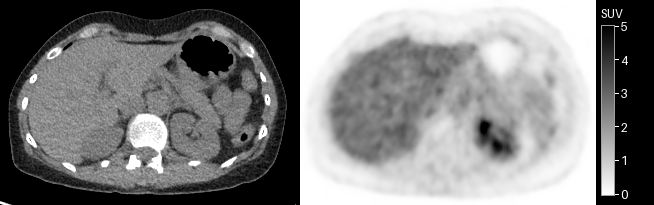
18F-FDG PET/CT, transverse slice; left: CT; right: PET, darker meaning more uptake.
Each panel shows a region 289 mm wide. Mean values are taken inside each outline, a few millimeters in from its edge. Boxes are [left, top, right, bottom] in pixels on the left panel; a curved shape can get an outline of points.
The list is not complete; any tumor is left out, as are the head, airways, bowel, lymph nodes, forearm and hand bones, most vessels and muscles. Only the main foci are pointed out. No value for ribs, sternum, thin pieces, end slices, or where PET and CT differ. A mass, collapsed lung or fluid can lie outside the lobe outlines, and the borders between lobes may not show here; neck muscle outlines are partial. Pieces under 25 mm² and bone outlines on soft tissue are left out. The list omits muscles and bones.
Abdomen.
Structures:
Left adrenal gland: [174, 102, 186, 108]
Right adrenal gland: [116, 114, 127, 121]
Left kidney: [171, 112, 219, 158]; SUVmean 3.4
Right kidney: [84, 128, 123, 156]
Liver: [28, 37, 179, 162]; SUVmean 2.6
Pancreas: outline 159,69 203,92 221,120 219,127 214,127 188,108 170,80 156,75; SUVmean 1.8
Stomach: [176, 34, 235, 88]; SUVmean 0.7
Aorta: [147, 91, 169, 115]; SUVmean 2.1
Inferior vena cava: [119, 97, 141, 113]; SUVmean 2.1
Portal and splenic vein: [100, 88, 109, 95]
Increased uptake in or close to the left kidney lies at [179, 120, 190, 139] and [192, 139, 207, 151]; highest among them: peak above SUV 5, the top of the scale.